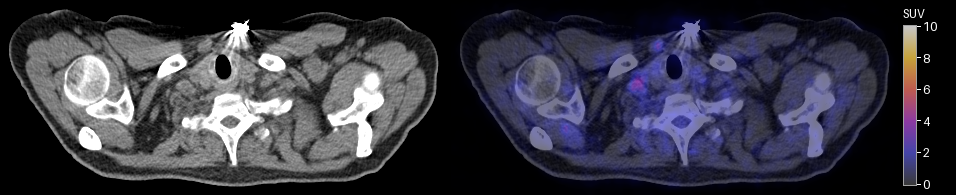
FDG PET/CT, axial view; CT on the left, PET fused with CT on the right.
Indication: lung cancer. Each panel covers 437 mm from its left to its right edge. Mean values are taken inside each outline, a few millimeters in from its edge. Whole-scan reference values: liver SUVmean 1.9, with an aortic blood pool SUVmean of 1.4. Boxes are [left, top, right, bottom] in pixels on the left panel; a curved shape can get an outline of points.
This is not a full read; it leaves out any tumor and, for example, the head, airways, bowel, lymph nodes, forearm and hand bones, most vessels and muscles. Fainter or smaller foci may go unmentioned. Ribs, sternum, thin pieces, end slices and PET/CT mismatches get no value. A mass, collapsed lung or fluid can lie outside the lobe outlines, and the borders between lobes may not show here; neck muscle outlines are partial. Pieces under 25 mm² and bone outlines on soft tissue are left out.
Level of the thoracic inlet.
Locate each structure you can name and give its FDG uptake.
Structures:
- Right thyroid lobe: [199, 66, 210, 88]
- Left deep back muscles: [238, 135, 267, 162]; SUVmean about 1.0
- Right deep back muscles: [191, 133, 223, 158]; SUVmean about 1.2
- Left clavicle: [260, 54, 285, 71]; SUVmean about 0.8
- Right clavicle: [157, 55, 185, 79]; SUVmean about 0.7
- Left humerus: [359, 69, 381, 92]
- Right humerus: [63, 55, 109, 108]; SUVmean about 0.5
- Left scapula: [328, 87, 383, 155]; SUVmean about 1.0
- Right scapula: [85, 86, 133, 123] and [78, 127, 100, 149]; SUVmean about 0.9
- Vertebrae (parts of three levels): [214, 93, 239, 105] and outline 237,104 243,104 251,115 262,116 263,120 252,121 237,138 234,165 228,147 214,129 195,131 191,127 195,119 207,118 214,107 227,109 and [255, 129, 268, 137]; SUVmean about 1.4
- Right rib: [183, 118, 191, 126]
- Left rib: [248, 99, 291, 114]
A focus of increased uptake lies at the level of the lower neck, right of the midline, at [181, 76, 192, 90]; peak SUV 3.7 in this picture.